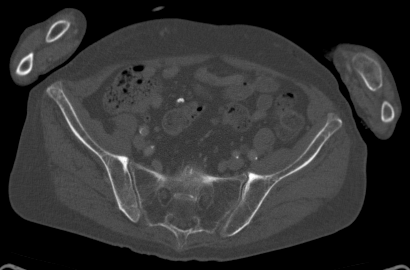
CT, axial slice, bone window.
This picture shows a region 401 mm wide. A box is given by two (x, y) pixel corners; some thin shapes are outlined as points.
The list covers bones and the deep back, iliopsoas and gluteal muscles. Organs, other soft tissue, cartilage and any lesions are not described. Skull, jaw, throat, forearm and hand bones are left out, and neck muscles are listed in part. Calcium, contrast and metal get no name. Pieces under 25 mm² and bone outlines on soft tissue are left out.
The slice passes through the pelvis.
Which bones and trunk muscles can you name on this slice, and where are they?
Left ilium at outline (330, 113) (340, 119) (341, 126) (324, 142) (317, 155) (306, 166) (274, 184) (249, 223) (237, 234) (224, 237) (222, 228) (241, 200) (248, 174) (275, 173) (294, 162) (324, 126). Right ilium at outline (56, 82) (60, 82) (64, 95) (90, 137) (111, 153) (126, 156) (137, 199) (137, 221) (130, 220) (119, 209) (101, 159) (74, 135) (61, 108) (48, 95) (47, 88). Sacrum: (130, 164)-(244, 238). The left deep back muscles are at (190, 235)-(212, 246). Right deep back muscles at (147, 227)-(175, 244). The left gluteus maximus is at (234, 202)-(315, 243). Right gluteus maximus: outline (54, 170) (69, 174) (74, 181) (100, 196) (137, 228) (138, 234) (111, 229) (65, 203) (51, 184). The left gluteus medius is at outline (338, 144) (346, 147) (346, 164) (334, 189) (321, 195) (279, 201) (262, 209) (271, 194) (317, 170). Right gluteus medius: outline (44, 116) (49, 116) (66, 140) (103, 174) (109, 185) (107, 192) (96, 189) (51, 160) (45, 146). Left gluteus minimus: outline (330, 141) (332, 144) (329, 150) (317, 166) (302, 173) (294, 180) (284, 183) (282, 181) (290, 174) (306, 167). Right gluteus minimus at outline (50, 104) (58, 110) (73, 135) (87, 152) (70, 140) (48, 107). The left iliopsoas is at (253, 122)-(321, 172). The right iliopsoas is at (74, 104)-(137, 153).